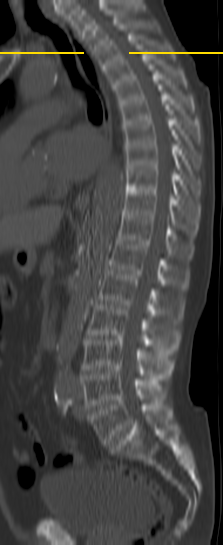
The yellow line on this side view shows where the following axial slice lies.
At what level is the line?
The line crosses the T3 vertebral body.
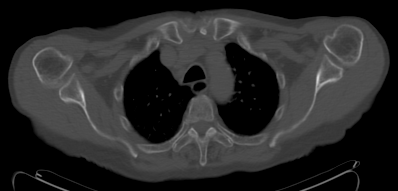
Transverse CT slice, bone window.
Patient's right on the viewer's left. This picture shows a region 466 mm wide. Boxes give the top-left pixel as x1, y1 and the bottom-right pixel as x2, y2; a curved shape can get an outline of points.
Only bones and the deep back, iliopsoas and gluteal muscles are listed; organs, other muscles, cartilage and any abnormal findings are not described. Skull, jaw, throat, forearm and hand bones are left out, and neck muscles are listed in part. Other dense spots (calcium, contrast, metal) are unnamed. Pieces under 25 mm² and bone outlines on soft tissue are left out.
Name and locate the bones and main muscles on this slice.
On this slice:
- T3 vertebra: x1=188 y1=101 x2=213 y2=122 and x1=194 y1=136 x2=210 y2=165
- Part of T4: outline 191,128 196,132 197,136 193,137 190,142 177,151 174,151 173,148 175,144 and x1=206 y1=127 x2=231 y2=146
- Left 1st rib: outline 241,38 250,42 262,52 264,54 263,59 242,47 238,42
- Left 2nd rib: x1=276 y1=73 x2=284 y2=88
- Left 3rd rib: x1=275 y1=106 x2=283 y2=120
- Left 4th rib: outline 218,126 240,136 251,137 261,134 263,139 257,144 233,142 221,132
- Right 1st rib: x1=133 y1=40 x2=158 y2=65
- Right 2nd rib: x1=115 y1=87 x2=122 y2=100
- Right 3rd rib: x1=121 y1=116 x2=129 y2=130
- Right 4th rib: outline 185,122 187,125 184,134 167,150 147,152 141,147 144,144 168,142 180,131
- Sternum: x1=179 y1=23 x2=185 y2=29
- Left clavicle: x1=211 y1=18 x2=241 y2=39
- Right clavicle: x1=155 y1=21 x2=182 y2=43
- Left humerus: x1=324 y1=24 x2=363 y2=67
- Right humerus: x1=32 y1=47 x2=72 y2=88
- Left scapula: outline 325,54 343,68 342,75 317,91 303,122 291,132 279,135 274,144 270,145 270,140 277,131 293,124 308,109 313,97 316,71
- Right scapula: outline 73,73 83,86 87,110 96,126 107,134 124,138 137,152 135,156 122,141 101,136 80,105 61,99 58,89
- Left deep back muscles: x1=208 y1=144 x2=229 y2=160
- Right deep back muscles: x1=177 y1=144 x2=197 y2=161